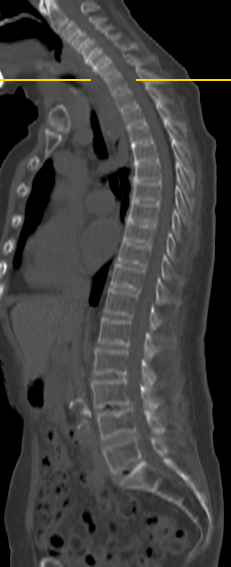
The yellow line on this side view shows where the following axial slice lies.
The line crosses the T1 vertebral body.
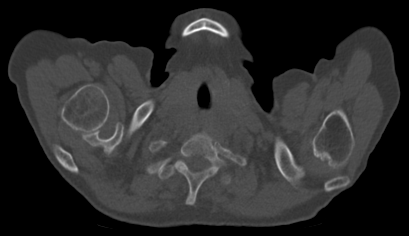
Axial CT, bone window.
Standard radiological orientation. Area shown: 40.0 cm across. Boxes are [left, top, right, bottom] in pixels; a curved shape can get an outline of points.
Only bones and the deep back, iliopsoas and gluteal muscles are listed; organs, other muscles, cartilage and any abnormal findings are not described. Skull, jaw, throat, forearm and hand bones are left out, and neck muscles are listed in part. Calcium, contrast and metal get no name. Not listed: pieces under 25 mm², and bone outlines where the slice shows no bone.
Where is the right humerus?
At [61, 84, 109, 133].
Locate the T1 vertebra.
Outline 191,138 210,142 226,166 219,167 205,178 198,187 195,201 188,204 185,201 190,194 190,185 178,167 187,167 197,173 213,164 201,153 182,155 182,145.
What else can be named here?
Left deep back muscles: [201, 179, 223, 200]
Right clavicle: [125, 100, 154, 136]
Left clavicle: [275, 137, 305, 183]
Right 2nd rib: [148, 155, 174, 172]
Left scapula: [325, 174, 348, 191]
Part of T2: [159, 161, 186, 178] and [222, 176, 229, 183]
Left 1st rib: [220, 148, 246, 164]
Right scapula: [79, 123, 124, 154] and [53, 145, 77, 172]
Right 1st rib: [150, 141, 166, 152]
Left humerus: [311, 108, 354, 169]
Part of C7: [193, 133, 212, 140]
Right deep back muscles: [162, 174, 186, 195]